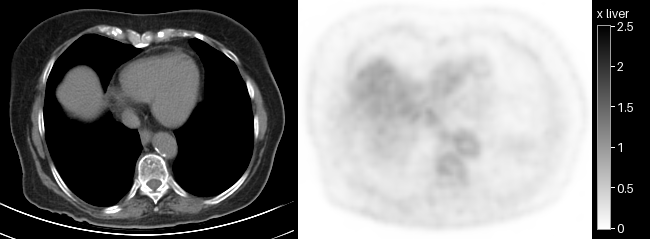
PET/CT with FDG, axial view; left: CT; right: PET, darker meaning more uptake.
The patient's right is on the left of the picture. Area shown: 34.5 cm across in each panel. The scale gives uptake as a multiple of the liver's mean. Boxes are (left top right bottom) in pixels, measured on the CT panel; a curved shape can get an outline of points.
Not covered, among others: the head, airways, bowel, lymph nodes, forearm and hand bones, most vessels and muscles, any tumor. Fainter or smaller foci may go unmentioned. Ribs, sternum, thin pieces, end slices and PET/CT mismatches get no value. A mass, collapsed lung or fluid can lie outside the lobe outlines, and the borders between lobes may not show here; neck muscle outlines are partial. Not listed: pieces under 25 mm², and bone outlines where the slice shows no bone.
Level of the lung bases and upper abdomen.
Liver (60 68 98 111): here 0.8 times the whole liver's mean. Lower lobe of the left lung (174 72 252 196): about 0.2 x liver. The lower lobe of the right lung is at (44 98 141 206), about 0.3 x liver. Middle lobe of the right lung outline 89,34 132,45 138,50 114,68 107,83 84,60 71,65 59,74 60,80 54,89 55,97 46,102 48,77 58,58 81,36: about 0.2 x liver. Upper lobe of the left lung (190 39 238 91): about 0.1 x liver. Heart muscle: outline 184,55 192,58 199,67 199,95 187,119 179,125 168,126 152,114 149,101 166,70. Right atrium: (107 85 135 112). Left ventricle (159 62 195 116): about 0.4 x liver. Right ventricle, (121 53 179 102), about 0.5 x liver. Aorta, (153 133 178 157), about 0.7 x liver. IVC: (121 113 139 128). The left paraspinal muscles are at (160 196 196 212), about 0.3 x liver. Right paraspinal muscles, (122 199 151 216), about 0.3 x liver. Sternum at (133 36 146 47). Vertebrae (parts of two levels) (138 154 168 191) and (144 191 165 202): about 0.7 x liver. Right ribs at (43 61 52 83) and (39 113 44 136) and (52 168 73 199) and (130 180 139 196) and (106 206 120 212). The left ribs are at (225 51 238 63) and (247 82 253 99) and (254 118 257 138) and outline 243,176 245,177 240,185 226,197 215,203 204,203 228,190 and (168 177 183 194).